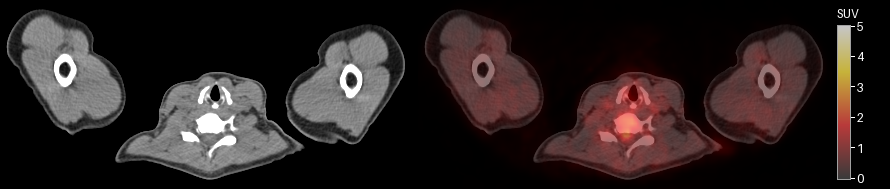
PET/CT with FDG, axial slice; left: CT; right: fused PET/CT.
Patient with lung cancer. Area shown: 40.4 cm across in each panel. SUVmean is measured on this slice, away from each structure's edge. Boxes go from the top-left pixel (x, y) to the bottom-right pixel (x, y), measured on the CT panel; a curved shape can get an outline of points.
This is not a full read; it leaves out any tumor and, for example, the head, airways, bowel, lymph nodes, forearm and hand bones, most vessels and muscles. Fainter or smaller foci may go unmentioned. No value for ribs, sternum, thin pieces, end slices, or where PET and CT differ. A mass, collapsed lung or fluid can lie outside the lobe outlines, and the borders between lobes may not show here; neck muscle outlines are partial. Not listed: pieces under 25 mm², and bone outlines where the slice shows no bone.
Lower neck.
Left deep back muscles (part) (214, 148) to (235, 164): SUVmean 0.7. Right deep back muscles (part), (176, 145) to (201, 162), SUVmean 0.7. The left humerus is at (340, 64) to (361, 98), SUVmean 0.5. The right humerus is at (54, 54) to (75, 87), SUVmean 0.4. Cervical vertebrae (parts of two levels), (195, 115) to (236, 132) and (182, 133) to (196, 140) and (209, 138) to (234, 155), SUVmean 2.0.